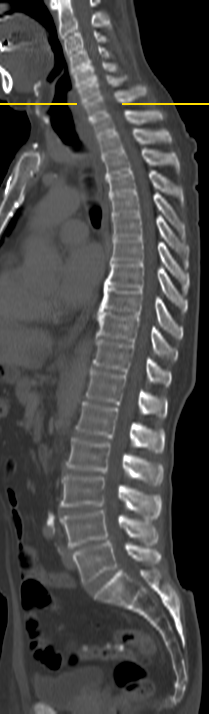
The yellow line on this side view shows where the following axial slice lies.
The slice is at C7.
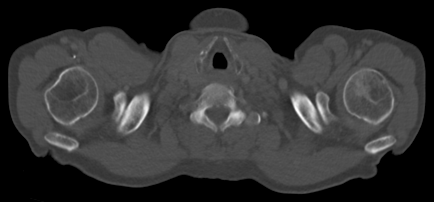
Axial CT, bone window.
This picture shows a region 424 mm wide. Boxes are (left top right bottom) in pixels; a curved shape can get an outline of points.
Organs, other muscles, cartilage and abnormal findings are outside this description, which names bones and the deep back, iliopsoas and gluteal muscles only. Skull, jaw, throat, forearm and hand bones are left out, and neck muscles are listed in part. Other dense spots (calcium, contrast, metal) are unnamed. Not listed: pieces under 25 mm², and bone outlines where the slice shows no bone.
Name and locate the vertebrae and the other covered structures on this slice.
| Structure | Location |
|---|---|
| C7 vertebra | (180 87 245 132) |
| part of T1 | (246 113 260 124) |
| left clavicle | (292 93 329 133) |
| right clavicle | (111 94 148 135) |
| left humerus | (343 68 394 125) |
| right humerus | (45 67 98 125) |
| left scapula | (316 93 334 126) and (365 135 395 153) |
| right scapula | (45 131 77 150) and (112 93 126 122) |
| left deep back muscles (part) | (225 126 254 153) |
| right deep back muscles (part) | (180 125 211 153) |